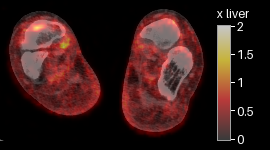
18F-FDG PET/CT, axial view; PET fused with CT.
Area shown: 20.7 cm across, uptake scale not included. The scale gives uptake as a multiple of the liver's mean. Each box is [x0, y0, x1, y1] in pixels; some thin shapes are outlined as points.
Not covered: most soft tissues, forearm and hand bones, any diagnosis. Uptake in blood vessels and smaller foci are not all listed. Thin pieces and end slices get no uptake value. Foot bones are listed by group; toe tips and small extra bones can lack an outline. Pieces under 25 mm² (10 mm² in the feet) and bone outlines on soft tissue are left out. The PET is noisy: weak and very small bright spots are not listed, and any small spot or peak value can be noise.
Ankle or foot level.
Left tarsal bones [140, 19, 192, 101]: about 0.1 x liver. The right tarsal bones are at [21, 20, 64, 79], about 0.2 x liver.
There is a focus of increased uptake in the right ankle or foot, next to the right tarsal bones (up to 1.7 x liver), at [59, 34, 71, 48]. A blood vessel, other physiologic uptake, inflammation or a lesion can look like this.